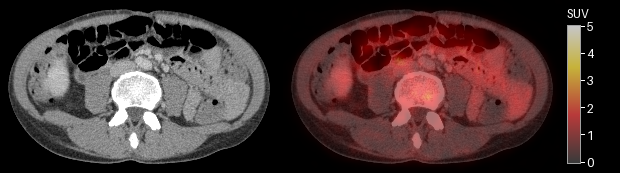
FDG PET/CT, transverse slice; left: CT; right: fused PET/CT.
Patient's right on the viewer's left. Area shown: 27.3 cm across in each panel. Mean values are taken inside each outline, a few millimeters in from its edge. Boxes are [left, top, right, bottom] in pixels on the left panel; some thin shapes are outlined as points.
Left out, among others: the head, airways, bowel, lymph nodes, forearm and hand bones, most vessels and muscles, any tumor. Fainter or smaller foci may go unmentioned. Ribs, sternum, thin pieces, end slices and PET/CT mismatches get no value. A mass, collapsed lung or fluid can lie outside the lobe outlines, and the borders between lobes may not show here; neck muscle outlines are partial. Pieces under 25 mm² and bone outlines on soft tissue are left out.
The slice passes through the abdomen.
[{"structure": "right kidney", "location": "[45, 59, 69, 96]"}, {"structure": "aorta", "location": "[139, 60, 146, 67]"}, {"structure": "left common iliac artery", "location": "[144, 62, 151, 68]"}, {"structure": "right common iliac artery", "location": "[136, 59, 141, 64]"}, {"structure": "IVC", "location": "[110, 60, 134, 75]", "uptake": "mean SUV 1.6"}, {"structure": "left paraspinal muscles", "location": "[142, 125, 200, 156]", "uptake": "mean SUV 0.5"}, {"structure": "right paraspinal muscles", "location": "[70, 122, 128, 156]", "uptake": "mean SUV 0.6"}, {"structure": "left psoas muscle", "location": "[162, 77, 184, 115]", "uptake": "mean SUV 0.7"}, {"structure": "right psoas muscle", "location": "[85, 71, 111, 112]", "uptake": "mean SUV 0.7"}, {"structure": "vertebrae (parts of two levels)", "location": "[109, 71, 160, 125] and [144, 111, 160, 128] and [116, 119, 124, 124] and [144, 119, 155, 128] and [129, 133, 137, 147]", "uptake": "mean SUV 1.5"}]